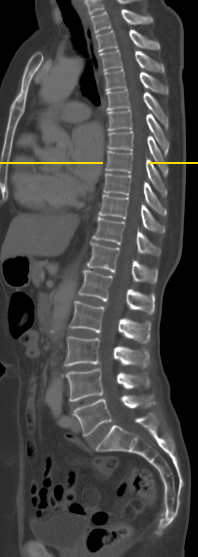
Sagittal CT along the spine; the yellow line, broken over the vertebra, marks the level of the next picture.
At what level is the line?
The line crosses the T8 vertebral body.
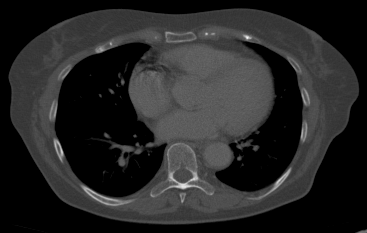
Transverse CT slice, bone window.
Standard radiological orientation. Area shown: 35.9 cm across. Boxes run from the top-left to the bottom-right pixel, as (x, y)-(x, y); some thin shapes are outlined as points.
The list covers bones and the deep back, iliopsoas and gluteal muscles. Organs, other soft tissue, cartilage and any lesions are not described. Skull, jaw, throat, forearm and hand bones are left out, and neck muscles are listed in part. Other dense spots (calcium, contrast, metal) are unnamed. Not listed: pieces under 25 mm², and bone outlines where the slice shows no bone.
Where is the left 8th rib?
At (249, 168)-(291, 199).
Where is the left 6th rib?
At (301, 88)-(309, 105).
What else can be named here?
Part of T7: (179, 193)-(184, 201)
Right 8th rib: (82, 185)-(131, 206)
Right 6th rib: (50, 100)-(57, 119)
T8 vertebra: outline (173, 143) (184, 143) (194, 151) (197, 176) (211, 185) (214, 190) (211, 195) (194, 186) (184, 189) (169, 187) (158, 195) (150, 195) (153, 188) (169, 176) (167, 150)
Right 7th rib: (53, 139)-(63, 161)
Right 4th rib: (96, 40)-(116, 52)
Sternum: (164, 31)-(196, 41)
Left deep back muscles: (187, 191)-(234, 209)
Left 4th rib: (245, 34)-(258, 42)
Left 5th rib: (287, 57)-(300, 72)
Right deep back muscles: (139, 191)-(178, 209)
Left 7th rib: (301, 120)-(306, 141)
Right 5th rib: (58, 65)-(71, 79)